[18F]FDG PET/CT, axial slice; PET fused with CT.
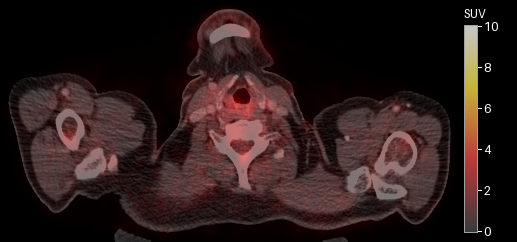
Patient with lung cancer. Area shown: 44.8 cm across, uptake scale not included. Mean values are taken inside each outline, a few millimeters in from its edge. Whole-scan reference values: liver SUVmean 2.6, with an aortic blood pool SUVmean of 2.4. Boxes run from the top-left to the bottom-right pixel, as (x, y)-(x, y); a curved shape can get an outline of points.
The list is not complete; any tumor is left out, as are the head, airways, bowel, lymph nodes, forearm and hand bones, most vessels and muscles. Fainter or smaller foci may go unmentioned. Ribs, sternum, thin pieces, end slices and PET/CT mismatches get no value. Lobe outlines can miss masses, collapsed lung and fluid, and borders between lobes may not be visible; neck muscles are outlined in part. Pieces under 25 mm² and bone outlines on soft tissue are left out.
Level of the lower cervical spine.
[{"structure": "left deep back muscles (part)", "location": "(249, 158)-(277, 188)", "uptake": "SUVmean 1.2"}, {"structure": "right deep back muscles (part)", "location": "(203, 153)-(233, 182)", "uptake": "SUVmean 0.9"}, {"structure": "left clavicle", "location": "(347, 167)-(371, 191)", "uptake": "SUVmean 0.6"}, {"structure": "right clavicle", "location": "(108, 156)-(116, 169)"}, {"structure": "left humerus", "location": "(374, 131)-(416, 176)", "uptake": "SUVmean 1.2"}, {"structure": "right humerus", "location": "(56, 108)-(84, 150)", "uptake": "SUVmean 1.2"}, {"structure": "left scapula", "location": "(371, 166)-(405, 199)", "uptake": "SUVmean 0.5"}, {"structure": "right scapula", "location": "(76, 148)-(105, 179)", "uptake": "SUVmean 0.8"}, {"structure": "vertebrae (parts of three levels)", "location": "(226, 120)-(259, 132) and outline (258, 124) (260, 131) (257, 136) (272, 132) (279, 135) (269, 140) (248, 163) (245, 175) (250, 186) (243, 186) (234, 161) (215, 145) (209, 132) (213, 130) (225, 136) (228, 127) (237, 135) (243, 135) and (274, 150)-(282, 157)", "uptake": "SUVmean 1.4"}]